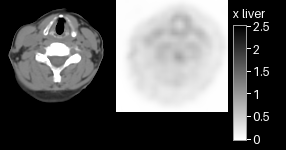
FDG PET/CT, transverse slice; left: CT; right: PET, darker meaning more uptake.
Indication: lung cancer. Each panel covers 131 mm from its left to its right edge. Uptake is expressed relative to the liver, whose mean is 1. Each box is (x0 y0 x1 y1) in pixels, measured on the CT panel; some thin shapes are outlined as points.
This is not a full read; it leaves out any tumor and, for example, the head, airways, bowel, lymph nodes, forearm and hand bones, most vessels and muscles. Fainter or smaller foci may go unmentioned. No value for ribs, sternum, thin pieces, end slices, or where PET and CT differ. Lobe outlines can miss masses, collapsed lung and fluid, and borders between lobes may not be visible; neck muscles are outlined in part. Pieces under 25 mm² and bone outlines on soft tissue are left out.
Level of the middle cervical spine.
| Structure | Location |
|---|---|
| cervical vertebrae (parts of two levels) | (50 43 65 55) and (36 47 52 65) and (66 54 79 62) and (50 58 79 81) |